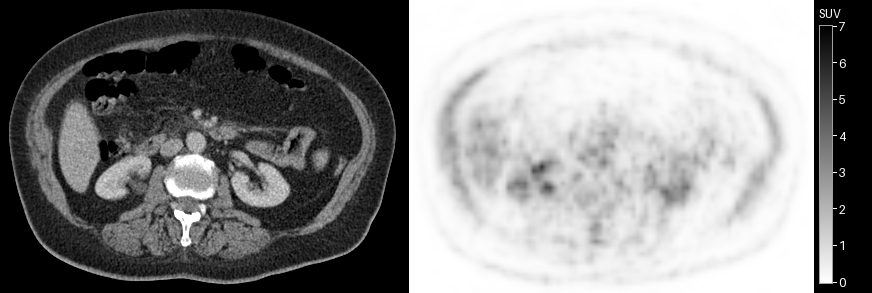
18F-FDG PET/CT, axial view; left: CT; right: PET, darker meaning more uptake.
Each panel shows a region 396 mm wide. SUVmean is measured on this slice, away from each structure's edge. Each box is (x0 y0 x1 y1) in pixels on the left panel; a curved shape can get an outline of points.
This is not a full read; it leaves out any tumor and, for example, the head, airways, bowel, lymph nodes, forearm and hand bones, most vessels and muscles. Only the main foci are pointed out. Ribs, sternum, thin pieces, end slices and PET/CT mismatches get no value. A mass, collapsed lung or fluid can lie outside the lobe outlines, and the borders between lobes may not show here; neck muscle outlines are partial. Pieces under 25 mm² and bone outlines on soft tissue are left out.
The slice passes through the abdomen.
On this slice:
- Left kidney: (231 162 288 206); SUVmean 2.5
- Right kidney: (95 156 150 198); SUVmean 2.9
- Liver: (58 102 99 192); SUVmean 1.9
- Pancreas: (166 125 176 130) and (186 119 191 124)
- Spleen: (314 151 327 167)
- Aorta: (186 131 205 150); SUVmean 2.2
- Inferior vena cava: (160 139 182 155); SUVmean 1.4
- Left deep back muscles: (192 219 262 256); SUVmean 0.8
- Right deep back muscles: (108 214 179 252); SUVmean 0.8
- Left psoas: (217 176 231 207); SUVmean 1.1
- Right psoas: (145 168 164 204); SUVmean 1.4
- Vertebrae (parts of two levels): (173 155 214 172) and (166 181 212 198) and (200 204 205 212) and outline 175,210 179,210 184,215 193,213 200,215 199,220 192,221 189,226 189,243 185,246 181,244 183,226 175,217 173,212
Increased uptake in or close to the right kidney lies at (123 164 135 172) and (135 184 142 190); highest among them: peak SUV 5.4 in this picture.